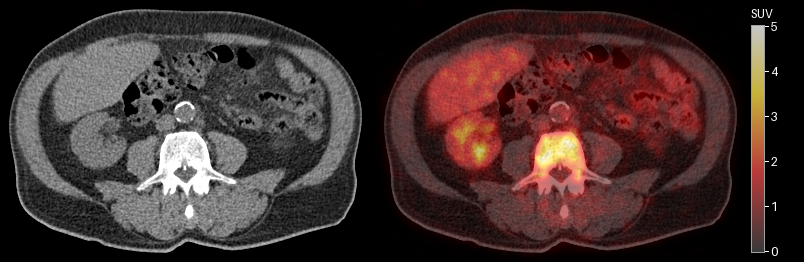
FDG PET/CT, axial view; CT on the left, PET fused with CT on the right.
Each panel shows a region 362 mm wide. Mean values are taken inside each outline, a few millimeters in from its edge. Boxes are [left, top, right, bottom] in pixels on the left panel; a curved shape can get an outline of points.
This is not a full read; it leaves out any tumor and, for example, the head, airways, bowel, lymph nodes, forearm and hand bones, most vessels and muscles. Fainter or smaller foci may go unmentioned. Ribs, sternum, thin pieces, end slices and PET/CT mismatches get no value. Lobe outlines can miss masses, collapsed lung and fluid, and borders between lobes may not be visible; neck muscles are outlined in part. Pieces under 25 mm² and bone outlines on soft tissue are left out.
The slice passes through the abdomen.
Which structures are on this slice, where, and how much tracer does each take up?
On this slice:
Right kidney: [71, 112, 125, 168]; SUVmean 2.3
Liver: [52, 43, 159, 122]; SUVmean 1.7
Aorta: [174, 101, 196, 122]; SUVmean 1.2
Inferior vena cava: [155, 115, 173, 129]
Left deep back muscles: [195, 184, 262, 232]; SUVmean 0.6
Right deep back muscles: [114, 189, 184, 237]; SUVmean 0.6
Left psoas: [211, 132, 244, 172]; SUVmean 0.8
Right psoas: [128, 138, 156, 176]; SUVmean 0.5
Vertebrae (parts of two levels): [139, 132, 234, 192] and [194, 186, 202, 192] and [186, 206, 191, 216]; SUVmean 3.3
Increased uptake in or close to the right kidney lies at [102, 148, 106, 154]; peak SUV 4.5 in this picture.